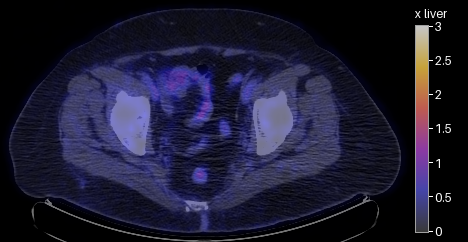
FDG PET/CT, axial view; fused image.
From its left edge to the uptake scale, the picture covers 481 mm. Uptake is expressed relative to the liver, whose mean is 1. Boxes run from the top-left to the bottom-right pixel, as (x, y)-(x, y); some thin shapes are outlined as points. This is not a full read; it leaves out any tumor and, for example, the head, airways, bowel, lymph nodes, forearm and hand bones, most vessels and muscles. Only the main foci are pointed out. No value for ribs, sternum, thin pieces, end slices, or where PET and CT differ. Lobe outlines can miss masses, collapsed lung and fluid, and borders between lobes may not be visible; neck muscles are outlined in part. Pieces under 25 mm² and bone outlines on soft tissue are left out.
Pelvic level.
Left external iliac or femoral artery at (248, 79)-(256, 86). Right external iliac or femoral artery: (142, 75)-(151, 85). The left external iliac vein is at (240, 86)-(250, 102). Right external iliac vein: (149, 85)-(157, 98). Left gluteus maximus outline (331, 142) (336, 147) (336, 156) (324, 167) (275, 184) (240, 204) (224, 203) (225, 196) (250, 174): mean uptake 0.2 times the liver's. The right gluteus maximus is at outline (68, 140) (148, 175) (171, 199) (173, 205) (164, 205) (109, 178) (76, 167) (65, 155), mean uptake 0.2 times the liver's. The left gluteus medius is at (297, 100)-(334, 151), mean uptake 0.2 times the liver's. Right gluteus medius, (60, 96)-(95, 145), mean uptake 0.3 times the liver's. The left gluteus minimus is at (287, 96)-(312, 145), mean uptake 0.2 times the liver's. Right gluteus minimus (92, 97)-(119, 145): mean uptake 0.3 times the liver's. Left iliopsoas, (250, 69)-(302, 97), mean uptake 0.2 times the liver's. Right iliopsoas (103, 70)-(148, 96): mean uptake 0.3 times the liver's. Left ilium and acetabulum, (254, 91)-(292, 154), mean uptake 0.3 times the liver's. Right ilium and acetabulum (111, 92)-(148, 154): mean uptake 0.4 times the liver's. The coccyx or lowest sacrum is at outline (177, 196) (187, 201) (194, 202) (211, 201) (207, 204) (209, 206) (214, 202) (213, 201) (215, 200) (216, 201) (211, 206) (206, 208) (195, 210) (189, 207) (187, 210) (185, 202) (181, 200) (177, 200) (175, 198).